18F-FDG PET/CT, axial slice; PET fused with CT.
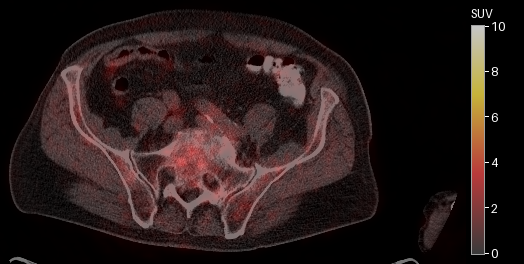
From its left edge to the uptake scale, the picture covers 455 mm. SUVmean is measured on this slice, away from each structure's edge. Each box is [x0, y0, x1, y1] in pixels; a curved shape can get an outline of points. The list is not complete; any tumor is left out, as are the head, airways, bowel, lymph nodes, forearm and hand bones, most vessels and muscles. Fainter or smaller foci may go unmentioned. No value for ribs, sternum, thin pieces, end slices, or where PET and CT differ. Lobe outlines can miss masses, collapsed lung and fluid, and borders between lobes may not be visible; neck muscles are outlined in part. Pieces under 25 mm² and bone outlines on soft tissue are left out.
Pelvis.
Anatomy and uptake:
Left iliac artery: outline 203,99 232,123 242,127 245,135 238,137 229,134 211,122 201,111 200,101; SUVmean 1.2
Right iliac artery: [163, 90, 179, 109]
Left iliac vein: [197, 116, 233, 138]
Right iliac vein: [163, 116, 180, 132]
Left deep back muscles: [194, 209, 219, 235]; SUVmean 0.7
Right deep back muscles: [155, 203, 182, 231]; SUVmean 0.7
Left gluteus maximus: [252, 200, 299, 231]; SUVmean 0.7
Right gluteus maximus: [64, 181, 128, 223]; SUVmean 0.5
Left gluteus medius: outline 338,118 348,124 353,139 353,154 347,171 324,185 289,195 279,202 263,203 264,196 284,176 323,157 331,145; SUVmean 0.7
Right gluteus medius: [40, 110, 120, 191]; SUVmean 0.7
Right gluteus minimus: [60, 87, 66, 117]
Left iliacus: outline 312,101 317,103 317,122 310,146 283,162 268,165 264,158 280,144 305,137 306,116; SUVmean 0.6
Left psoas: [243, 106, 274, 142]; SUVmean 0.6
Right psoas: [132, 98, 165, 129]; SUVmean 0.6
Right iliacus: outline 83,103 107,127 133,139 133,145 118,148 104,142 87,123; SUVmean 0.6
Left ilium: outline 321,87 333,90 337,96 325,123 324,145 313,157 297,163 274,180 254,204 242,234 228,239 224,235 221,213 231,196 251,182 258,166 282,166 311,146 317,129; SUVmean 1.1
Right ilium: outline 74,64 82,66 79,97 86,123 104,143 114,149 128,150 131,166 153,196 156,211 147,228 134,219 126,187 109,158 102,149 83,137 72,122 61,72; SUVmean 1.1
Sacrum: [131, 139, 254, 217]; SUVmean 1.5
Vertebra: [195, 132, 203, 137] and [212, 136, 227, 143]